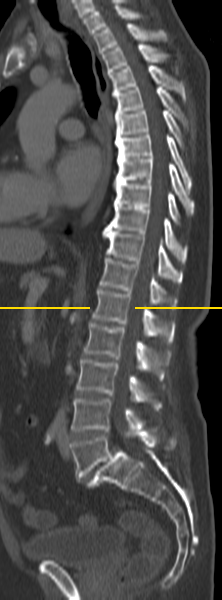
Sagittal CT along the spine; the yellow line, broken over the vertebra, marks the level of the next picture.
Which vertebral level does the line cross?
The slice is at L1.
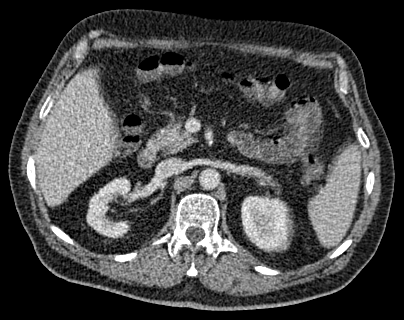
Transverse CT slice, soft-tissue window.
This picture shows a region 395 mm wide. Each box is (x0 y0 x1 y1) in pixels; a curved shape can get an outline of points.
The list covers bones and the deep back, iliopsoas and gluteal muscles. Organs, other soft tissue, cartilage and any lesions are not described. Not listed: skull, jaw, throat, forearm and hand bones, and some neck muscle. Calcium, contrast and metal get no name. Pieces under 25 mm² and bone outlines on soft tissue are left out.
On this slice:
- Part of T12: (188 266 195 274)
- L1 vertebra: (168 194 236 256)
- Left 9th rib: (358 128 367 145)
- Left 10th rib: (367 172 373 191)
- Left 11th rib: (331 240 350 257)
- Left 12th rib: (256 266 278 274)
- Right 9th rib: (40 95 52 116)
- Right 10th rib: (28 157 33 185)
- Right 11th rib: (51 226 72 242)
- Right 12th rib: (114 254 135 260)
- Left deep back muscles: (201 254 267 291)
- Right deep back muscles: (108 249 186 284)